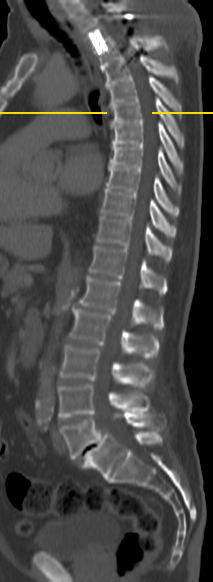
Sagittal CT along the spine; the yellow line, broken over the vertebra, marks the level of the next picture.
The slice is at T6.
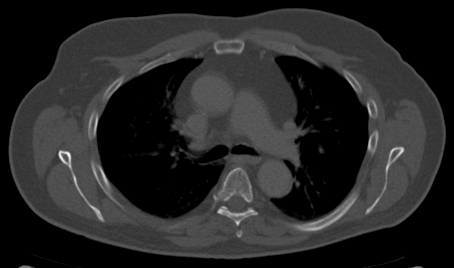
CT, axial slice, bone window.
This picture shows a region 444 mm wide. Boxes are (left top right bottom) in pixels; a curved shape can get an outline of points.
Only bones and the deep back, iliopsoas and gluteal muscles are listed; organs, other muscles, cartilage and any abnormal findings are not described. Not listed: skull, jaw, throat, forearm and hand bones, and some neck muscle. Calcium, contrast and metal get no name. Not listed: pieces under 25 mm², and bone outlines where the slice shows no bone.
Part of T5 at (236 231 241 236). The T6 vertebra is at (219 168 252 202) and (218 208 257 224). Sternum at (214 40 243 53). The left scapula is at outline 396,146 401,146 403,151 390,164 385,189 372,209 366,213 384,186 388,155 390,150. The right scapula is at outline 60,150 70,153 77,184 86,199 99,210 103,221 98,218 79,193 70,169 58,155. The left deep back muscles are at (244 218 278 237). Right deep back muscles: (193 217 232 236). Right ribs: (139 54 170 73) and (104 78 123 100) and (88 112 97 140) and outline 91,161 100,166 109,183 113,199 121,207 101,187 101,184 94,176. Left ribs: (302 54 317 63) and (344 71 361 93) and (367 100 377 117) and (367 131 377 156) and outline 353,194 355,199 352,204 337,219 324,227 317,230 301,230 295,227 314,223 331,215.